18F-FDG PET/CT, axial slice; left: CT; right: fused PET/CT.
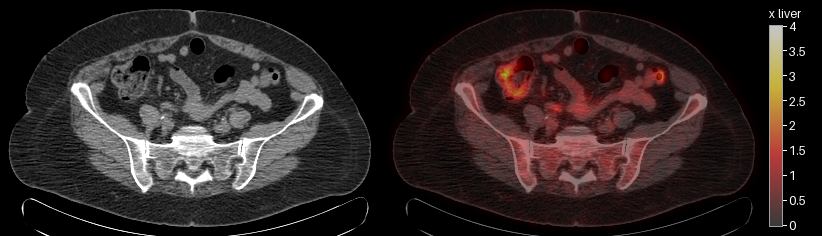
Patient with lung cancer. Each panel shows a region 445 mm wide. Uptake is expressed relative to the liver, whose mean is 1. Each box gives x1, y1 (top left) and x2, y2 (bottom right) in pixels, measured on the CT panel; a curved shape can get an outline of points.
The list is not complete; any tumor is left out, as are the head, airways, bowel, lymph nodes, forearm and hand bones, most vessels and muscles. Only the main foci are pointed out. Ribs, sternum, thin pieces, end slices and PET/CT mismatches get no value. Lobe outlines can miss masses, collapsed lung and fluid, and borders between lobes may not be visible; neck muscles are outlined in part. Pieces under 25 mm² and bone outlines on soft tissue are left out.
The slice passes through the pelvis.
Left iliac artery at x1=228 y1=108 x2=234 y2=112. Right iliac artery at x1=160 y1=113 x2=169 y2=119. Left iliac vein at x1=215 y1=122 x2=230 y2=133. Right iliac vein at x1=161 y1=120 x2=170 y2=130. Left deep back muscles, x1=198 y1=183 x2=225 y2=196, mean uptake 0.3 times the liver's. Right deep back muscles x1=158 y1=179 x2=188 y2=196: mean uptake 0.3 times the liver's. Left gluteus maximus, x1=253 y1=157 x2=297 y2=186, mean uptake 0.2 times the liver's. The right gluteus maximus is at x1=87 y1=153 x2=132 y2=186, mean uptake 0.2 times the liver's. Left gluteus medius, x1=259 y1=114 x2=317 y2=166, mean uptake 0.3 times the liver's. The right gluteus medius is at x1=71 y1=106 x2=128 y2=166, mean uptake 0.4 times the liver's. Left iliacus at outline 298,106 294,116 278,129 255,136 247,134 256,125 283,119. Left psoas x1=227 y1=110 x2=249 y2=127: mean uptake 0.3 times the liver's. Right iliacus, x1=102 y1=113 x2=143 y2=137, mean uptake 0.4 times the liver's. The right psoas is at x1=140 y1=106 x2=159 y2=128, mean uptake 0.4 times the liver's. Left ilium outline 311,94 321,98 321,106 267,140 260,148 251,178 241,188 234,188 233,183 238,174 237,165 243,161 242,141 266,137 281,130 297,115 305,98: mean uptake 0.7 times the liver's. Right ilium, outline 80,82 88,86 94,107 110,125 126,136 146,142 145,161 152,184 145,191 133,177 124,141 93,116 72,91 72,86, mean uptake 0.8 times the liver's. The sacrum is at x1=146 y1=135 x2=240 y2=179 and outline 205,172 209,174 211,179 195,183 192,193 188,182 175,179 178,173 183,173 189,178 195,179, mean uptake 0.8 times the liver's. The vertebra is at x1=186 y1=126 x2=201 y2=131.
There is also increased uptake at x1=117 y1=69 x2=126 y2=80 and x1=130 y1=91 x2=136 y2=93 (brightest of these: peak uptake 2.7 times the liver's mean), outside the named organs.